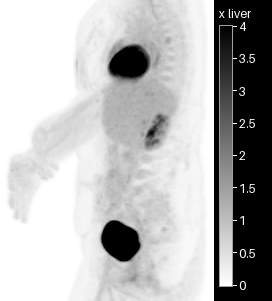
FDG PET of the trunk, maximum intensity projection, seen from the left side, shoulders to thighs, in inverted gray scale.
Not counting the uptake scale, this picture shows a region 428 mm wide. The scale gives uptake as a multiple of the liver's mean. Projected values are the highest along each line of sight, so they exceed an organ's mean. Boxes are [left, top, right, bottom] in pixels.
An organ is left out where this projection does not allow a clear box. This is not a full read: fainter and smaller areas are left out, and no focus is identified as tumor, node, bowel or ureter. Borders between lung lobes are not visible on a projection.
Heart [105, 39, 161, 87]: peak above 4 times the liver's mean, the top of the scale. The liver is at [96, 69, 176, 159], projected value about 1.1 x the liver's mean. The urinary bladder is at [100, 225, 141, 262], peak above 4 times the liver's mean, the top of the scale. Kidney region, [137, 109, 169, 156], peak uptake 3.9 times the liver's mean.
There is also increased uptake at [104, 219, 127, 227] and [112, 229, 114, 230] on this projection (highest among them: peak above 4 times the liver's mean, the top of the scale).